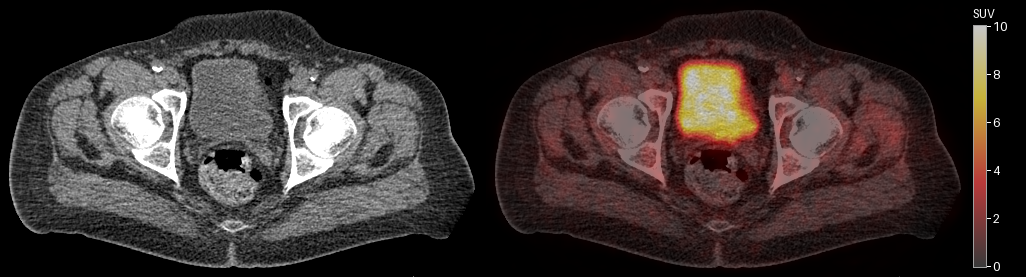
18F-FDG PET/CT, axial view; left: CT; right: fused PET/CT.
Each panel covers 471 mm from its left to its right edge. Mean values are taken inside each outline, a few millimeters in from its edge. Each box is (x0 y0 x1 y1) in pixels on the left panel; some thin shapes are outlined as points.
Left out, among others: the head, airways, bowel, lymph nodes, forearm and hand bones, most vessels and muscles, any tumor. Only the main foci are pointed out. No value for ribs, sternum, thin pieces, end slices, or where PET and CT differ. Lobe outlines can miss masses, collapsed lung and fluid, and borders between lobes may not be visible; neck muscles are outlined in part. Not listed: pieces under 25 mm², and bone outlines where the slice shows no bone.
Pelvic level.
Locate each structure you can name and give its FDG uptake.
[{"structure": "urinary bladder", "location": "(190 59 271 139)", "uptake": "peak above SUV 10, the top of the scale"}, {"structure": "left external iliac or femoral artery", "location": "(308 68 318 80)"}, {"structure": "right external iliac or femoral artery", "location": "(151 61 163 70)"}, {"structure": "left external iliac or femoral vein", "location": "(290 73 307 89)", "uptake": "SUVmean 1.9"}, {"structure": "right external iliac or femoral vein", "location": "(162 67 178 83)"}, {"structure": "left gluteus maximus", "location": "(265 170 421 238)", "uptake": "SUVmean 0.7"}, {"structure": "right gluteus maximus", "location": "(53 171 198 237)", "uptake": "SUVmean 0.8"}, {"structure": "left gluteus medius", "location": "(370 127 411 177)", "uptake": "SUVmean 0.8"}, {"structure": "right gluteus medius", "location": "(50 113 94 166)", "uptake": "SUVmean 1.1"}, {"structure": "left gluteus minimus", "location": "(358 111 381 160)", "uptake": "SUVmean 1.6"}, {"structure": "right gluteus minimus", "location": "(85 125 112 155)", "uptake": "SUVmean 1.0"}, {"structure": "left iliopsoas", "location": "(316 70 368 101)", "uptake": "SUVmean 0.9"}, {"structure": "right iliopsoas", "location": "(104 61 154 90)", "uptake": "SUVmean 0.9"}, {"structure": "left hip bone around the acetabulum", "location": "(282 96 332 192)", "uptake": "SUVmean 1.3"}, {"structure": "right hip bone around the acetabulum", "location": "(131 88 186 183)", "uptake": "SUVmean 1.3"}, {"structure": "coccyx or lowest sacrum", "location": "(222 221 246 232)"}, {"structure": "left femur", "location": "(303 105 356 158)", "uptake": "SUVmean 0.5"}, {"structure": "right femur", "location": "(111 96 164 148)", "uptake": "SUVmean 0.6"}]